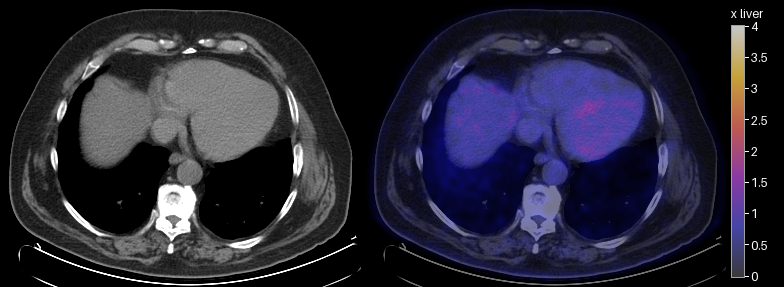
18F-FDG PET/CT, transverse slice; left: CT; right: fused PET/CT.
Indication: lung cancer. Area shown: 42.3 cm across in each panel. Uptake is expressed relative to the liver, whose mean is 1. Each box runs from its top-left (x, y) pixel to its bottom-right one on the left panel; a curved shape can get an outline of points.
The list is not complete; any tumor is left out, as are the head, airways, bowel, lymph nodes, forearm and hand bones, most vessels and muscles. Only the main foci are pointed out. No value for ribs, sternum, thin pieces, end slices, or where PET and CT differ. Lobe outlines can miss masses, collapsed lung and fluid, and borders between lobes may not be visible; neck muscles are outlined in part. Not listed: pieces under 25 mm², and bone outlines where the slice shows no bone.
Lower chest and upper abdomen.
Outlined structures:
- Liver: (87, 78) to (149, 158); here 0.8 times the whole liver's mean
- Left lower lobe: (200, 146) to (291, 238); mean uptake 0.3 times the liver's
- Right lower lobe: (58, 84) to (167, 232); mean uptake 0.4 times the liver's
- Right middle lobe: (84, 68) to (104, 87)
- Left upper lobe: (276, 140) to (290, 149)
- Myocardium: outline (257, 80) (269, 84) (278, 96) (279, 108) (272, 127) (259, 143) (243, 154) (228, 159) (208, 156) (200, 148) (197, 139) (218, 149) (240, 144) (265, 122) (272, 108) (272, 96) (266, 89) (259, 87) (240, 92) (198, 123) (196, 137) (190, 127) (191, 113) (216, 93); mean uptake 0.9 times the liver's
- Right atrium: (149, 89) to (182, 129); mean uptake 0.7 times the liver's
- Left ventricle: (196, 88) to (271, 148); mean uptake 0.9 times the liver's
- Right ventricle: (162, 60) to (256, 113); mean uptake 0.7 times the liver's
- Aorta: (177, 160) to (202, 185); mean uptake 0.7 times the liver's
- Inferior vena cava: (153, 121) to (175, 142)
- Left deep back muscles: (176, 237) to (223, 258); mean uptake 0.3 times the liver's
- Right deep back muscles: (120, 233) to (166, 254); mean uptake 0.3 times the liver's
- Sternum: (186, 48) to (194, 52)
- Vertebrae (parts of three levels): (159, 186) to (194, 218) and (157, 216) to (170, 225) and (176, 219) to (188, 225) and (156, 223) to (189, 239) and (168, 244) to (172, 252)
- Right ribs: (82, 63) to (97, 79) and (57, 101) to (65, 121) and (51, 149) to (57, 169) and outline (65, 202) (93, 229) (107, 236) (100, 236) (81, 224) (67, 209) and (139, 211) to (156, 233)
- Left ribs: (287, 90) to (297, 123) and (293, 146) to (301, 176) and (278, 192) to (295, 219) and (229, 238) to (258, 247)